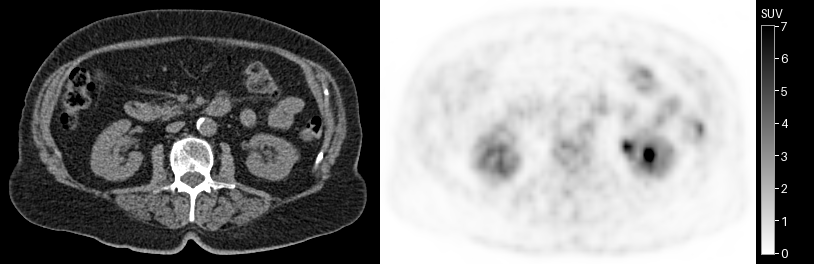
[18F]FDG PET/CT, axial view; CT on the left, PET in inverted gray scale on the right.
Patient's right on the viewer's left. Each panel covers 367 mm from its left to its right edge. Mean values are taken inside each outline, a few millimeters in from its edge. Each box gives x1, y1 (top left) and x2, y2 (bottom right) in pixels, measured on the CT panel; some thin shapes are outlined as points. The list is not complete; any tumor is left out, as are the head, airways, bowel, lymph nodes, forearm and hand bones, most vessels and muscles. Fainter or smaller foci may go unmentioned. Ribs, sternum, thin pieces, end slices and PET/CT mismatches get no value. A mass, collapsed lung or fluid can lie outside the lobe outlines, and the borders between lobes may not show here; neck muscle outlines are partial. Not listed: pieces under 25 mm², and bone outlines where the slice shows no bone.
Abdominal level.
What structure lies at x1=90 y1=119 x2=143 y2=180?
Right kidney, SUVmean 2.8.
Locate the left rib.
At x1=316 y1=151 x2=321 y2=163.
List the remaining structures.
Right deep back muscles: x1=122 y1=195 x2=187 y2=224; SUVmean 0.8
Aorta: x1=196 y1=118 x2=215 y2=135; SUVmean 2.1
Right psoas: x1=152 y1=147 x2=166 y2=181; SUVmean 0.5
Inferior vena cava: x1=167 y1=121 x2=183 y2=132
Left deep back muscles: x1=198 y1=190 x2=261 y2=227; SUVmean 0.6
Left psoas: x1=219 y1=145 x2=234 y2=178; SUVmean 0.7
Pancreas: x1=159 y1=104 x2=181 y2=120; SUVmean 1.0
Vertebra: outline 190,136 207,142 211,148 212,166 207,173 211,180 234,185 199,190 192,205 192,220 192,202 187,191 177,187 164,189 176,180 170,163 173,144; SUVmean 2.0
Left kidney: x1=245 y1=133 x2=298 y2=180; SUVmean 2.9
Increased uptake in or close to the left kidney lies at x1=243 y1=141 x2=253 y2=153 and x1=262 y1=145 x2=276 y2=169; brightest of these: peak above SUV 7, the top of the scale. On PET there is increased uptake at x1=118 y1=159 x2=124 y2=171, in or next to the right kidney (peak SUV 4.5 in this picture).